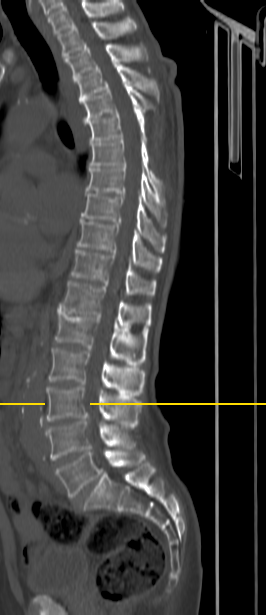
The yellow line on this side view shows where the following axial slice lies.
The slice is at L3.
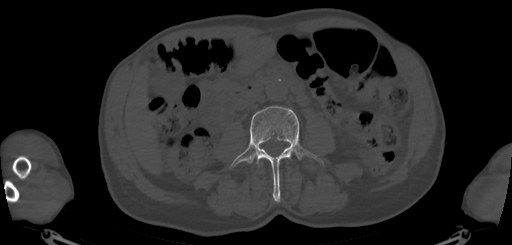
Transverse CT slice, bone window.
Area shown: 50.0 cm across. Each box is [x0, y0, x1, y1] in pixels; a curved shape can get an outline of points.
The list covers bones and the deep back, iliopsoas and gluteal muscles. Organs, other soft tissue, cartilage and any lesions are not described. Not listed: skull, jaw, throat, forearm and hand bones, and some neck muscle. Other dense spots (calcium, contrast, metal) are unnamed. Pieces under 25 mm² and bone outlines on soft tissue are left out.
Labeled structures:
- L3 vertebra: outline 269,106 290,109 295,114 299,124 299,144 322,162 306,155 298,159 293,153 282,158 278,164 278,200 273,196 273,171 268,159 244,160 231,167 249,145 252,116
- Left deep back muscles: [284, 164, 343, 212]
- Right deep back muscles: [211, 169, 270, 216]
- Left psoas: [305, 111, 333, 154]
- Right psoas: [217, 121, 244, 159]